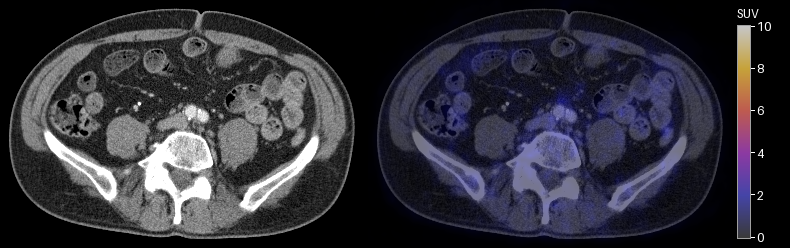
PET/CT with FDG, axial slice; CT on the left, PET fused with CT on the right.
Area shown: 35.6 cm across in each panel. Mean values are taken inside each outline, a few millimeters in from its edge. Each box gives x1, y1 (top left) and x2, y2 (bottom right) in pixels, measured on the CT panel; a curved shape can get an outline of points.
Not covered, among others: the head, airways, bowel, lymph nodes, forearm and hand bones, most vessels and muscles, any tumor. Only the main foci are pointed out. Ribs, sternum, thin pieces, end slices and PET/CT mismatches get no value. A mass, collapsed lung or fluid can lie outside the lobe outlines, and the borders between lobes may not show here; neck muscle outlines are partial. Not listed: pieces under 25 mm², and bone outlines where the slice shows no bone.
Level of the iliac crests.
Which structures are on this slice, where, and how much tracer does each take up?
| Structure | Location | Uptake |
|---|---|---|
| left common iliac artery | x1=197 y1=110 x2=209 y2=123 | - |
| right common iliac artery | x1=185 y1=106 x2=195 y2=118 | - |
| right common iliac vein | x1=157 y1=119 x2=170 y2=129 | - |
| left deep back muscles | x1=185 y1=195 x2=238 y2=231 | SUVmean 0.7 |
| right deep back muscles | x1=120 y1=183 x2=172 y2=228 | SUVmean 0.6 |
| left gluteus medius | x1=268 y1=181 x2=298 y2=206 | - |
| right gluteus medius | outline 59,161 67,162 84,173 90,179 95,195 88,194 84,188 73,182 60,168 | SUVmean 0.5 |
| left psoas | x1=219 y1=119 x2=255 y2=165 | SUVmean 0.6 |
| right psoas | x1=106 y1=116 x2=147 y2=155 | SUVmean 0.4 |
| left ilium | outline 313,135 318,136 318,145 303,168 274,188 253,211 243,209 240,203 248,189 290,166 | SUVmean 0.8 |
| right ilium | outline 45,129 66,149 112,173 116,184 113,200 110,202 103,197 84,172 48,146 43,135 | SUVmean 0.9 |
| vertebra | outline 173,133 192,133 204,139 212,158 212,165 198,171 179,168 166,160 159,162 159,168 166,172 176,190 187,192 199,183 207,195 207,198 198,195 185,198 179,206 178,223 174,223 176,203 173,196 166,189 150,189 151,181 159,172 157,166 145,168 139,165 | SUVmean 0.9 |